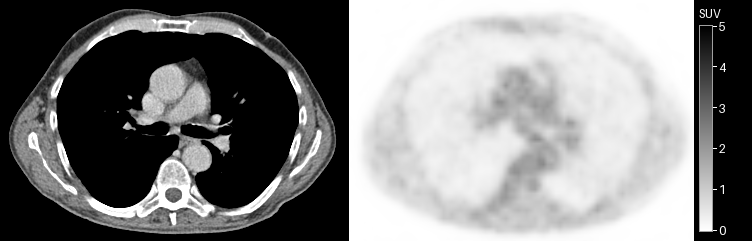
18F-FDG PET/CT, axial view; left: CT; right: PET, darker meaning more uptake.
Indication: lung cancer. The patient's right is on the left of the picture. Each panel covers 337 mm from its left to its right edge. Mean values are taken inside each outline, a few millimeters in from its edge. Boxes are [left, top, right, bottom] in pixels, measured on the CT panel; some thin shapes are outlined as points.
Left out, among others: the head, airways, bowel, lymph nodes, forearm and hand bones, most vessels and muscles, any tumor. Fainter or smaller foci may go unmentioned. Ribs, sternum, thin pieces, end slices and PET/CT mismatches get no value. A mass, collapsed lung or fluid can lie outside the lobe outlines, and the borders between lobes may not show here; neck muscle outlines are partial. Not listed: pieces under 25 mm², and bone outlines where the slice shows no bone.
Thoracic level.
| Structure | Location | Uptake |
|---|---|---|
| left lower lobe | [197, 143, 277, 207] | SUVmean 0.4 |
| right lower lobe | [86, 136, 177, 207] | SUVmean 0.4 |
| left upper lobe | [178, 33, 297, 170] | SUVmean 0.4 |
| right upper lobe | [57, 31, 189, 186] | SUVmean 0.4 |
| aorta | [150, 63, 185, 99] and [183, 143, 211, 172] | SUVmean 1.7 |
| pulmonary artery | [166, 83, 206, 121] and [218, 137, 228, 147] | SUVmean 1.7 |
| left deep back muscles | [178, 211, 211, 227] | SUVmean 1.0 |
| right deep back muscles | [143, 210, 168, 226] | SUVmean 1.1 |
| left scapula | [292, 131, 320, 174] | - |
| right scapula | outline 32,132 36,135 41,155 47,166 63,182 72,186 75,192 65,188 46,168 41,155 29,146 28,136 | - |
| sternum | [156, 20, 190, 31] | - |
| vertebrae (parts of two levels) | [138, 160, 206, 216] and [170, 213, 174, 223] | SUVmean 1.7 |
| right ribs | [87, 36, 104, 50] and [52, 79, 62, 98] and [50, 113, 56, 129] and [58, 143, 69, 175] and outline 154,185 155,194 131,216 103,212 93,207 89,201 94,199 112,208 133,207 147,197 | - |
| left ribs | [240, 33, 254, 44] and [289, 73, 300, 93] and [300, 107, 305, 124] and [289, 134, 299, 162] and outline 275,179 279,181 273,192 256,209 233,215 221,213 239,210 253,202 and [191, 186, 214, 211] | - |